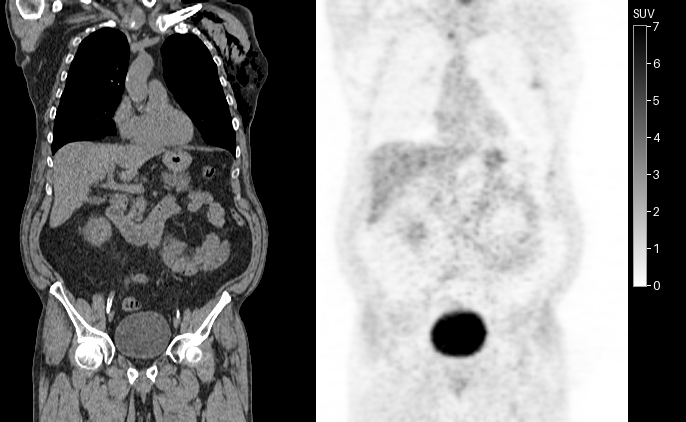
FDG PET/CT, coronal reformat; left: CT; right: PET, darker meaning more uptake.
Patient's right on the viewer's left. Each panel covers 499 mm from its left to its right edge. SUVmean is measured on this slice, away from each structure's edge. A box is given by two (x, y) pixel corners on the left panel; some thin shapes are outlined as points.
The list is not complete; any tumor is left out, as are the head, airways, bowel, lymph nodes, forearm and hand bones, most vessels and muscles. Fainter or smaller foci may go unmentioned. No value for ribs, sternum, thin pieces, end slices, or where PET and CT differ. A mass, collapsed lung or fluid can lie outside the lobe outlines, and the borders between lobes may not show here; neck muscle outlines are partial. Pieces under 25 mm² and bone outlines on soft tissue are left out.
The plane lies in the middle of the trunk.
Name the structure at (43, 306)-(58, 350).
Right gluteus medius, mean SUV 1.3.
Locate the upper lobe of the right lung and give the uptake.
At (61, 28)-(128, 98); mean SUV 0.4, well below the liver.
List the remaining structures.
Right femur: (75, 343)-(101, 368); mean SUV 0.6
Right kidney: (83, 216)-(111, 245); mean SUV 2.1, similar to the liver
Right iliac bone and acetabulum: outline (55, 281) (60, 281) (62, 292) (79, 316) (96, 330) (104, 332) (111, 341) (114, 347) (114, 355) (109, 363) (106, 363) (102, 350) (98, 350) (95, 346) (90, 346) (89, 344) (80, 344) (77, 340) (76, 328) (68, 311) (62, 302) (53, 293) (49, 292) (51, 285); mean SUV 0.8
Left external iliac vein: (172, 317)-(178, 327)
Liver: (49, 141)-(167, 228); mean SUV 2.1
Right clavicle: (80, 0)-(89, 3)
Left iliac artery: (176, 309)-(179, 320)
Portal or splenic vein: outline (108, 167) (114, 167) (111, 173) (112, 179) (117, 184) (140, 184) (143, 188) (142, 192) (127, 192) (117, 188) (100, 187) (100, 184) (107, 181) and (163, 186)-(170, 188); mean SUV 1.4, below the liver
Aorta: (124, 53)-(152, 110); mean SUV 1.6, below the liver
Right ventricular outflow tract where it becomes the main pulmonary artery: (148, 79)-(168, 110); mean SUV 1.5, below the liver
Right gluteus minimus: (55, 300)-(70, 342); mean SUV 1.1
Left iliopsoas muscle: (181, 294)-(218, 331) and (199, 353)-(213, 382); mean SUV 1.0
Right scapula: (52, 0)-(61, 10)
Right ventricle: (133, 114)-(165, 145); mean SUV 1.4, below the liver
Lower lobe of the right lung: outline (70, 133) (82, 133) (89, 137) (95, 137) (96, 135) (106, 136) (92, 138) (91, 140) (86, 138) (68, 140) (59, 145) (52, 153) (52, 139) (64, 137)
Bladder: (115, 313)-(170, 357); peak above the display maximum of SUV 7
Lower lobe of the left lung: (229, 148)-(234, 153)
Left femur: (186, 345)-(201, 363); mean SUV 0.6
Left ventricle: (163, 113)-(189, 140); mean SUV 1.3, below the liver
Right iliac vein: (108, 309)-(114, 320)
Right ribs: (99, 21)-(114, 25) and (86, 28)-(93, 31) and (73, 38)-(79, 44) and (65, 54)-(72, 63) and (61, 71)-(65, 80) and (56, 88)-(61, 97) and (49, 107)-(55, 119) and (48, 133)-(51, 142) and (48, 156)-(51, 164) and (46, 184)-(50, 192)
Stomach with its contents: (162, 148)-(191, 173); mean SUV 2.4, similar to the liver
Middle lobe of the right lung: (52, 94)-(119, 138); mean SUV 0.3, well below the liver
Heart muscle: (150, 105)-(194, 145); mean SUV 1.0, below the liver
Right humerus: (16, 0)-(43, 18); mean SUV 0.6
Right iliopsoas muscle: (65, 291)-(103, 329) and (73, 373)-(84, 387); mean SUV 0.9
Left gluteus minimus: (213, 306)-(229, 340); mean SUV 1.1
Pancreas: (161, 171)-(191, 190) and (129, 197)-(145, 218); mean SUV 1.6, below the liver
Gallbladder: (88, 197)-(95, 202)
Left clavicle: outline (196, 4) (200, 6) (198, 10) (186, 16) (180, 22) (171, 23) (165, 29) (160, 29) (157, 23) (158, 17) (170, 15); mean SUV 0.9
Upper lobe of the left lung: (161, 34)-(234, 147); mean SUV 0.3, well below the liver
Right pubis: (127, 368)-(137, 383); mean SUV 1.5
Left pelvic bone around the acetabulum: outline (223, 291) (229, 294) (229, 301) (215, 315) (206, 337) (203, 340) (193, 342) (180, 361) (173, 361) (166, 353) (169, 343) (180, 334) (185, 334) (186, 332) (193, 334) (209, 313) (218, 307); mean SUV 0.8
Left pubis: (146, 366)-(156, 382); mean SUV 1.2
Left ribs: (179, 24)-(185, 33) and (193, 28)-(199, 35) and (204, 41)-(211, 48) and (213, 56)-(219, 65) and (219, 77)-(225, 85) and (226, 96)-(231, 104) and (232, 118)-(237, 130) and (235, 146)-(239, 157) and (232, 169)-(238, 175)
Right iliac artery: (107, 291)-(114, 310)
Right atrium: (112, 96)-(137, 140); mean SUV 1.3, below the liver
Focal uptake in the lower neck, near the midline, at (143, 0)-(154, 3): SUV up to 4.0 here.